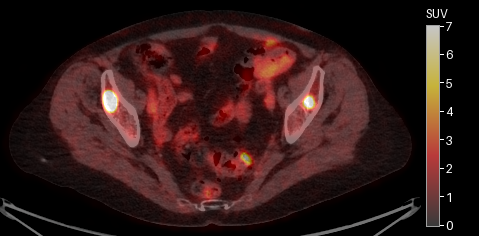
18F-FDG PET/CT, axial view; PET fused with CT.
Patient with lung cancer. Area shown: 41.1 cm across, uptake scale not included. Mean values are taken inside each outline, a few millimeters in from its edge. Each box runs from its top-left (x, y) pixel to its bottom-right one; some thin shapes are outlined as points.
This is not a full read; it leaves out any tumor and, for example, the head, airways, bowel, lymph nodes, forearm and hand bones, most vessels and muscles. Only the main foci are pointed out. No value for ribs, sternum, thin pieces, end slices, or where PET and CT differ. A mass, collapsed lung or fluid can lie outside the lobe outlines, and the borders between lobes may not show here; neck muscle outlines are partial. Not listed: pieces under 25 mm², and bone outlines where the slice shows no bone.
The slice passes through the pelvis.
[{"structure": "left external iliac artery", "location": "(267, 89) to (274, 96)"}, {"structure": "right external iliac artery", "location": "(148, 89) to (155, 111)"}, {"structure": "left external iliac vein", "location": "(265, 96) to (274, 109)"}, {"structure": "left gluteus maximus", "location": "outline (349, 138) (354, 139) (355, 146) (348, 160) (299, 180) (268, 201) (256, 200) (260, 190) (293, 161)", "uptake": "mean SUV 0.9"}, {"structure": "right gluteus maximus", "location": "outline (64, 132) (91, 142) (145, 172) (178, 207) (164, 207) (81, 161) (70, 150)", "uptake": "mean SUV 0.9"}, {"structure": "left gluteus medius", "location": "outline (345, 70) (353, 74) (361, 88) (365, 107) (362, 126) (352, 137) (300, 151) (303, 142) (341, 109) (345, 97) (342, 86)", "uptake": "mean SUV 0.9"}, {"structure": "right gluteus medius", "location": "(52, 74) to (104, 139)", "uptake": "mean SUV 0.9"}, {"structure": "left gluteus minimus", "location": "outline (334, 68) (342, 70) (339, 101) (315, 129) (306, 132) (326, 101) (327, 75)", "uptake": "mean SUV 0.8"}, {"structure": "right gluteus minimus", "location": "outline (89, 69) (96, 76) (97, 101) (117, 130) (118, 137) (101, 125) (81, 99) (83, 75)", "uptake": "mean SUV 0.7"}, {"structure": "left iliopsoas muscle", "location": "outline (314, 59) (319, 62) (304, 88) (289, 104) (282, 105) (278, 100) (279, 89)", "uptake": "mean SUV 0.9"}, {"structure": "right iliopsoas muscle", "location": "outline (108, 62) (143, 93) (144, 101) (138, 110) (118, 90) (112, 74) (104, 66)", "uptake": "mean SUV 0.9"}, {"structure": "left iliac bone", "location": "(284, 67) to (323, 143)", "uptake": "mean SUV 1.4 away from the focus"}, {"structure": "right iliac bone", "location": "(101, 70) to (139, 146)", "uptake": "mean SUV 1.4 outside the focus"}, {"structure": "coccyx or lowest sacrum", "location": "(178, 198) to (242, 210)"}]
There is a focus of increased uptake in the right iliac bone (peak above the display maximum of SUV 7), at (103, 90) to (116, 112). There is a focus of increased uptake in the left iliac bone (peak above the display maximum of SUV 7), at (303, 96) to (314, 108).
There is also increased uptake at (242, 153) to (249, 162) (peak above the display maximum of SUV 7), outside the named organs.